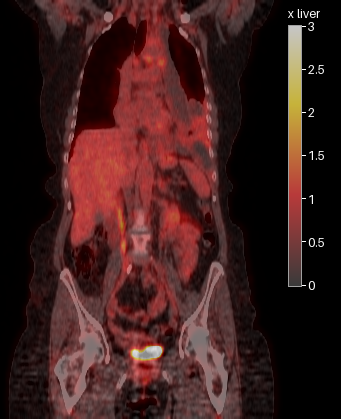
PET/CT with FDG, coronal reformat; fused image.
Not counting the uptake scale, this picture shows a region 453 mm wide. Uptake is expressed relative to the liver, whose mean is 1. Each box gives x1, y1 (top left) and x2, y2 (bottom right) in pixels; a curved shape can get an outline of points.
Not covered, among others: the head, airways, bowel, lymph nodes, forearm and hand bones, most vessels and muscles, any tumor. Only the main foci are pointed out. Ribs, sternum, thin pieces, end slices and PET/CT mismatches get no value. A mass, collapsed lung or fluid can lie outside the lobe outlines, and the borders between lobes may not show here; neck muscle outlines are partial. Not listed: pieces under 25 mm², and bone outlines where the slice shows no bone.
The plane lies in the middle of the trunk.
Left adrenal gland: x1=156 y1=175 x2=167 y2=193. Urinary bladder x1=146 y1=347 x2=163 y2=355: peak above 3 times the liver's mean, the top of the scale. Liver x1=69 y1=128 x2=122 y2=246 and x1=129 y1=153 x2=137 y2=168: here 1.0 times the whole liver's mean. Right lower lobe, x1=75 y1=113 x2=114 y2=137 and x1=72 y1=141 x2=74 y2=146, mean uptake 0.4 times the liver's. Right middle lobe, x1=78 y1=84 x2=117 y2=118, mean uptake 0.3 times the liver's. Left upper lobe x1=169 y1=25 x2=204 y2=102: mean uptake 0.3 times the liver's. Right upper lobe, x1=82 y1=19 x2=134 y2=87, mean uptake 0.2 times the liver's. Pancreas at x1=180 y1=181 x2=184 y2=183. Spleen x1=180 y1=159 x2=209 y2=196: mean uptake 0.8 times the liver's. Stomach, x1=158 y1=156 x2=177 y2=168, mean uptake 1.0 times the liver's. The myocardium is at x1=146 y1=109 x2=169 y2=133. Left atrium, x1=133 y1=91 x2=160 y2=124, mean uptake 0.8 times the liver's. The right atrium is at x1=113 y1=94 x2=134 y2=127, mean uptake 0.8 times the liver's. Left ventricle at x1=150 y1=113 x2=162 y2=127. Aorta x1=139 y1=153 x2=153 y2=205 and x1=143 y1=44 x2=161 y2=58: mean uptake 0.8 times the liver's. Left iliac artery at outline 149,256 153,256 153,259 157,263 158,268 161,269 162,277 164,278 164,284 166,285 166,290 168,291 168,293 170,294 172,299 170,299 167,291 163,287 162,278 160,277 160,275 158,274 158,272 156,271 154,266 151,265. Right iliac artery: x1=114 y1=266 x2=131 y2=293. Left iliac vein at x1=136 y1=256 x2=148 y2=268 and x1=170 y1=300 x2=176 y2=315. Right iliac vein at x1=106 y1=297 x2=115 y2=315 and x1=121 y1=256 x2=131 y2=274. Inferior vena cava x1=120 y1=125 x2=136 y2=205: mean uptake 0.8 times the liver's. Pulmonary artery x1=133 y1=69 x2=159 y2=83: mean uptake 0.8 times the liver's. The left gluteus medius is at x1=215 y1=275 x2=232 y2=346, mean uptake 0.3 times the liver's. The right gluteus medius is at x1=50 y1=281 x2=70 y2=355, mean uptake 0.3 times the liver's. Left gluteus minimus at x1=208 y1=297 x2=221 y2=346. Right gluteus minimus at x1=64 y1=300 x2=79 y2=349. The left iliopsoas is at x1=162 y1=263 x2=207 y2=321, mean uptake 0.3 times the liver's. Right iliopsoas outline 116,238 123,238 117,280 115,281 114,290 104,303 101,321 95,321 80,302 77,288 86,297 101,296 107,266: mean uptake 0.3 times the liver's. Left ilium and acetabulum, outline 212,263 219,263 223,274 220,274 215,281 207,303 205,324 208,334 206,337 200,337 199,334 196,337 192,337 182,347 183,355 181,359 178,352 181,331 184,322 196,312 205,296, mean uptake 0.3 times the liver's. Left inferior pubic (ischiopubic) ramus at x1=160 y1=369 x2=171 y2=384. Right ilium and acetabulum, outline 63,269 68,269 77,299 81,305 84,306 91,318 101,325 104,340 107,344 108,362 105,362 105,356 102,355 102,350 98,346 94,346 93,343 80,343 81,331 78,313 68,288 64,281 61,280 60,275, mean uptake 0.4 times the liver's. Right inferior pubic (ischiopubic) ramus at x1=116 y1=375 x2=126 y2=387. Left clavicle: x1=181 y1=16 x2=188 y2=21. Right clavicle at x1=105 y1=13 x2=112 y2=21. Left femur, x1=185 y1=335 x2=226 y2=415, mean uptake 0.2 times the liver's. Right femur, x1=55 y1=341 x2=103 y2=412, mean uptake 0.3 times the liver's. Vertebrae (parts of two levels) at x1=135 y1=216 x2=145 y2=230 and x1=132 y1=235 x2=150 y2=252. Right ribs at x1=102 y1=25 x2=109 y2=33 and x1=88 y1=47 x2=91 y2=55 and x1=80 y1=72 x2=82 y2=77 and x1=77 y1=91 x2=79 y2=96 and x1=73 y1=106 x2=76 y2=115 and x1=72 y1=122 x2=75 y2=127 and x1=69 y1=134 x2=72 y2=143 and x1=64 y1=153 x2=67 y2=162 and x1=64 y1=178 x2=67 y2=187 and x1=68 y1=200 x2=69 y2=208. Left ribs at x1=179 y1=28 x2=186 y2=37 and x1=196 y1=50 x2=199 y2=55 and x1=202 y1=69 x2=204 y2=77 and x1=205 y1=88 x2=207 y2=93 and x1=207 y1=103 x2=210 y2=108 and x1=206 y1=116 x2=210 y2=124 and x1=207 y1=131 x2=211 y2=140 and x1=209 y1=147 x2=212 y2=155 and x1=213 y1=172 x2=215 y2=180.
Increased uptake in or close to the urinary bladder lies at x1=132 y1=347 x2=161 y2=359; peak above 3 times the liver's mean, the top of the scale.